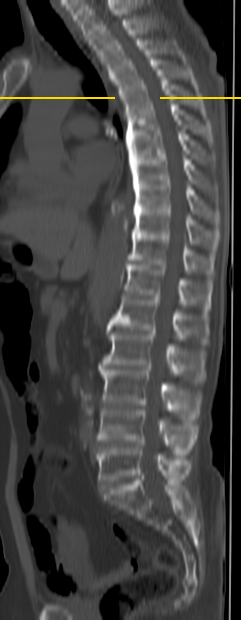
Sagittal CT along the spine; the yellow line, broken over the vertebra, marks the level of the next picture.
The line runs through the body of T5.
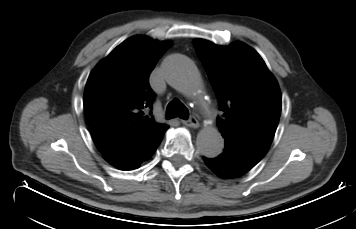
Axial CT, soft-tissue window.
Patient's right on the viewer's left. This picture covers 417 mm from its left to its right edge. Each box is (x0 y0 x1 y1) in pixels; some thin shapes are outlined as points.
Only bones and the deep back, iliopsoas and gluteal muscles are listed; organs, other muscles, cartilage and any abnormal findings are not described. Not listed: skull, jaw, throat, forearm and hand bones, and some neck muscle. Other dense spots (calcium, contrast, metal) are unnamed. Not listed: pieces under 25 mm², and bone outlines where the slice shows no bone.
T5 vertebra at (163 129 193 159) and outline 162,164 170,166 175,171 186,165 192,168 178,183 178,198 176,198 175,185. Part of T6 at (144 171 155 179) and (163 161 170 165). Left 2nd rib: (257 48 269 68). Left 3rd rib at (282 94 288 115). Left 4th rib at (274 126 282 145). The left 5th rib is at (245 162 263 180). Right 2nd rib at (107 37 124 54). The right 3rd rib is at (79 71 88 87). Right 4th rib at (75 99 81 114). Right 5th rib at (80 128 91 150). Right 6th rib: outline 158,155 159,159 139,180 117,177 111,174 113,171 110,169 113,169 121,172 122,175 129,175 129,172 151,163. The sternum is at (166 24 215 40). The left scapula is at outline 296,149 304,154 304,157 302,159 291,160 273,178 266,182 254,185 247,194 244,194 244,192 253,184 266,181 272,177 286,163 291,152. Right scapula: outline 61,139 66,142 67,149 73,155 77,164 90,174 94,174 100,177 110,188 109,190 105,189 104,184 100,179 82,171 76,165 70,154 63,150 55,150 52,147 52,143. Left deep back muscles: (181 175 206 194). Right deep back muscles at (146 173 172 194).